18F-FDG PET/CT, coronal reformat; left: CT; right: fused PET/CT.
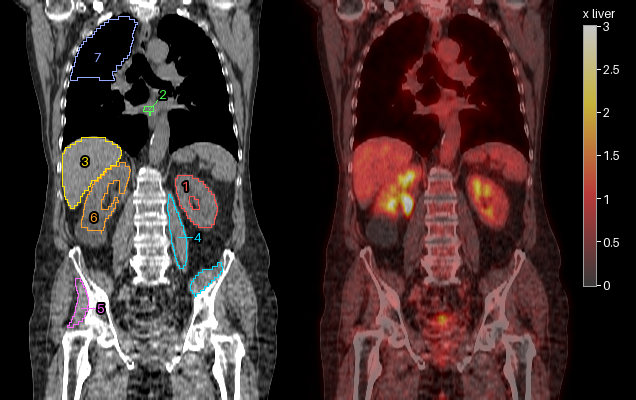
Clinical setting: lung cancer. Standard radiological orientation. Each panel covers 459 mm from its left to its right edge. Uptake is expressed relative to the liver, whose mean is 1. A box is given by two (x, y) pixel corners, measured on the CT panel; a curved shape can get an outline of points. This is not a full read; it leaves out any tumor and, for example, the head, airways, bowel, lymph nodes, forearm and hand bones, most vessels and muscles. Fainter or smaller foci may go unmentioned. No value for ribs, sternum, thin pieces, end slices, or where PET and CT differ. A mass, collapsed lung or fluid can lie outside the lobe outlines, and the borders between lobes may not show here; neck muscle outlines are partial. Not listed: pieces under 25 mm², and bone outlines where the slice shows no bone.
The plane lies in the middle of the trunk.
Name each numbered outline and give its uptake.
1: left kidney, about 1.1 x liver
2: left atrium
3: liver, mean uptake on this slice 1.0 times the whole liver's mean
4: left iliopsoas muscle, about 0.3 x liver
5: right gluteus minimus, about 0.4 x liver
6: right kidney, about 1.2 x liver
7: upper lobe of the right lung, about 0.2 x liver
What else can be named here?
Lower lobe of the left lung: (169, 84)-(237, 158); about 0.2 x liver
Lower lobe of the right lung: (62, 97)-(147, 155) and (125, 81)-(148, 102); about 0.2 x liver
Middle lobe of the right lung: (66, 78)-(113, 108); about 0.2 x liver
Upper lobe of the left lung: (157, 16)-(224, 93); about 0.2 x liver
Spleen: (191, 141)-(235, 180); about 0.8 x liver
Stomach with its contents: (175, 147)-(193, 161)
Aorta: (149, 112)-(170, 161) and (148, 41)-(168, 61); about 0.8 x liver
Portal or splenic vein: (201, 162)-(206, 168)
Pulmonary artery: (159, 66)-(181, 83) and (116, 81)-(126, 90); about 0.7 x liver
Left gluteus medius: (225, 259)-(255, 330); about 0.4 x liver
Right gluteus medius: (51, 259)-(73, 333); about 0.4 x liver
Left gluteus minimus: (214, 284)-(231, 330); about 0.4 x liver
Right psoas muscle: (113, 200)-(132, 274); about 0.3 x liver
Right iliopsoas muscle: (84, 269)-(112, 293); about 0.4 x liver
Left iliac bone and acetabulum: outline (225, 250) (230, 250) (233, 253) (233, 258) (230, 268) (217, 287) (213, 300) (213, 315) (216, 327) (204, 331) (203, 346) (200, 349) (185, 349) (184, 352) (184, 341) (193, 318) (195, 297) (200, 291) (204, 290) (204, 287) (208, 287) (209, 284) (212, 284) (223, 274) (223, 253); about 0.4 x liver
Left ischiopubic ramus and ischium: (166, 356)-(179, 371)
Right pelvic bone around the acetabulum: outline (73, 247) (78, 247) (78, 249) (80, 250) (80, 268) (82, 269) (82, 271) (84, 272) (84, 274) (86, 275) (86, 277) (87, 278) (90, 278) (90, 280) (91, 281) (93, 281) (93, 283) (94, 284) (96, 284) (96, 286) (97, 287) (100, 287) (100, 290) (101, 291) (104, 291) (104, 293) (106, 294) (106, 296) (107, 297) (107, 308) (109, 312) (109, 315) (110, 316) (110, 321) (112, 325) (113, 330) (115, 331) (115, 336) (116, 337) (116, 340) (117, 341) (117, 343) (118, 344) (118, 349) (119, 350) (119, 352) (120, 353) (123, 353) (123, 355) (124, 356) (129, 356) (129, 358) (130, 359) (132, 359) (132, 361) (133, 362) (133, 368) (127, 368) (127, 366) (126, 365) (126, 362) (124, 361) (124, 359) (122, 358) (122, 356) (120, 355) (119, 350) (118, 349) (116, 349) (116, 347) (115, 346) (102, 346) (102, 344) (100, 343) (100, 341) (98, 340) (98, 337) (99, 336) (99, 331) (97, 330) (97, 328) (96, 327) (91, 327) (91, 325) (90, 324) (86, 324) (85, 319) (86, 318) (86, 316) (88, 315) (88, 312) (89, 311) (89, 297) (88, 296) (87, 291) (86, 290) (86, 287) (85, 286) (85, 284) (83, 283) (82, 278) (80, 277) (80, 275) (78, 274) (77, 269) (75, 268) (75, 266) (74, 265) (74, 262) (72, 261) (72, 259) (70, 258) (70, 256) (69, 255) (70, 250) (72, 250) (73, 249); about 0.4 x liver
Left clavicle: (183, 0)-(190, 5)
Right clavicle: (94, 3)-(101, 11)
Left femur: (200, 325)-(244, 399); about 0.2 x liver
Right femur: (62, 322)-(100, 399); about 0.3 x liver
Left humerus: (212, 0)-(234, 8); about 0.2 x liver
Right humerus: (45, 0)-(74, 21); about 0.2 x liver
Right scapula: (77, 3)-(84, 8)
Vertebrae (parts of 8 levels): (124, 0)-(156, 5) and (137, 6)-(153, 18) and (139, 169)-(157, 174) and (135, 178)-(164, 196) and (133, 200)-(165, 218) and (134, 222)-(166, 240) and (134, 241)-(168, 258) and (133, 262)-(167, 283); about 0.6 x liver
Right ribs: (98, 12)-(110, 24) and (83, 31)-(91, 36) and (73, 47)-(77, 55) and (67, 66)-(71, 71) and (64, 81)-(68, 86) and (61, 100)-(65, 108) and (61, 116)-(64, 124) and (59, 137)-(61, 149) and (57, 162)-(60, 171) and (57, 191)-(60, 196)
Left ribs: (177, 9)-(188, 18) and (198, 25)-(207, 30) and (212, 41)-(217, 46) and (219, 53)-(222, 58) and (222, 69)-(227, 74) and (227, 84)-(232, 93) and (228, 103)-(233, 111) and (234, 125)-(236, 136) and (238, 150)-(241, 158) and (237, 178)-(240, 183)
On PET there is increased uptake at (184, 181)-(188, 193), in or next to the left kidney (up to 2.4 x liver). Increased uptake in or close to the right kidney lies at (96, 200)-(104, 208), (108, 172)-(122, 186) and (108, 194)-(121, 215); brightest of these: peak above the display maximum of 3 x liver.